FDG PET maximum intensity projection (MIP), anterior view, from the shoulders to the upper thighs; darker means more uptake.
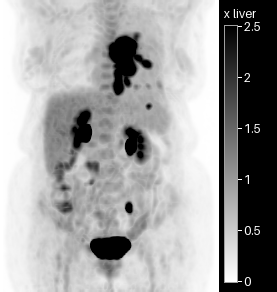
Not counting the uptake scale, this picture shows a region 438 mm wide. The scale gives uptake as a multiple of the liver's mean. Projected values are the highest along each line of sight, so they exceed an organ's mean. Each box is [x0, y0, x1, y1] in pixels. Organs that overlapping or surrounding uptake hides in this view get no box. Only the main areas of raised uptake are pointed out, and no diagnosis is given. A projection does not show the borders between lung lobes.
Liver, [43, 90, 130, 182], around 1.1 on the scale as projected. The spleen is at [120, 94, 171, 140], around 0.9 on the scale as projected. Right kidney, [62, 101, 94, 152], peak above the display maximum of 2.5 x liver. Left kidney [119, 124, 151, 167]: peak above the display maximum of 2.5 x liver. Bladder, [88, 234, 131, 262], peak above the display maximum of 2.5 x liver.
An area of increased uptake lies in the chest, left of the midline, covering [107, 31, 143, 64]; peak above the display maximum of 2.5 x liver. An area of increased uptake lies in the chest, left of the midline, covering [112, 49, 137, 87]; peak above the display maximum of 2.5 x liver. A focus of increased uptake lies in the left lung field, in or next to the upper lobe of the left lung, at [138, 57, 152, 70]; peak above the display maximum of 2.5 x liver.
Further areas of uptake project over the abdomen or pelvis at [124, 201, 132, 212]; peak above the display maximum of 2.5 x liver.